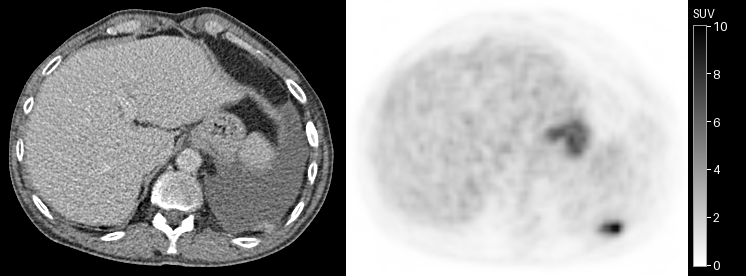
18F-FDG PET/CT, axial slice; left: CT; right: PET, darker meaning more uptake.
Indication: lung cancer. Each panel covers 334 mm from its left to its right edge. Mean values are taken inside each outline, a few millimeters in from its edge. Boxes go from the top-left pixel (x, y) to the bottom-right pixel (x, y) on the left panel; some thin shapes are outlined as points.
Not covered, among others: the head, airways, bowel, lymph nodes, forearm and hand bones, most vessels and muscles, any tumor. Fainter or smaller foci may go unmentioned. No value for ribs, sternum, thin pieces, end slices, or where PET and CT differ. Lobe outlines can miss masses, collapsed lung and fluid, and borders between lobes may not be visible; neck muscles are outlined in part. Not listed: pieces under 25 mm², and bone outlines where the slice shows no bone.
Abdominal level.
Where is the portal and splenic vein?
At (116, 92) to (135, 121).
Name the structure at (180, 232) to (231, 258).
Left deep back muscles, SUVmean 0.5.
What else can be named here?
Liver: (26, 35) to (240, 225); SUVmean 2.0
Left ribs: (286, 79) to (305, 100) and (307, 124) to (317, 145) and (309, 161) to (316, 180) and (287, 201) to (303, 223) and (233, 238) to (259, 246)
Inferior vena cava: (141, 152) to (157, 171); SUVmean 2.5
Spleen: (238, 132) to (276, 172); SUVmean 2.1
Vertebrae (parts of two levels): (152, 183) to (186, 209) and (153, 213) to (165, 222) and (183, 215) to (192, 228) and outline (153, 224) (165, 224) (172, 230) (183, 226) (191, 229) (181, 232) (174, 241) (175, 251) (169, 251) (169, 235) (162, 229) (156, 228)
Right deep back muscles: (118, 227) to (166, 252); SUVmean 0.4
Aorta: (175, 149) to (202, 172); SUVmean 2.2
Right ribs: (43, 56) to (60, 74) and (24, 98) to (32, 112) and (16, 139) to (22, 160) and (33, 195) to (51, 217) and (101, 232) to (123, 240)
Stomach: (190, 107) to (245, 158); SUVmean 5.0
There is increased uptake outside the named organs at (253, 221) to (276, 234) (peak SUV 9.5 in this picture).